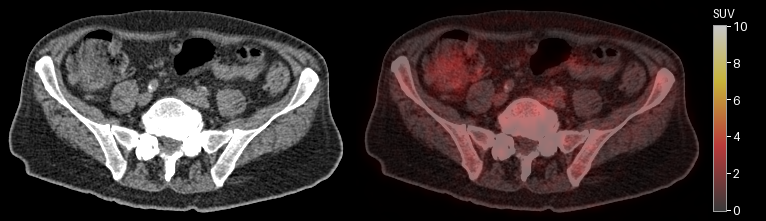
PET/CT with FDG, axial view; CT on the left, PET fused with CT on the right.
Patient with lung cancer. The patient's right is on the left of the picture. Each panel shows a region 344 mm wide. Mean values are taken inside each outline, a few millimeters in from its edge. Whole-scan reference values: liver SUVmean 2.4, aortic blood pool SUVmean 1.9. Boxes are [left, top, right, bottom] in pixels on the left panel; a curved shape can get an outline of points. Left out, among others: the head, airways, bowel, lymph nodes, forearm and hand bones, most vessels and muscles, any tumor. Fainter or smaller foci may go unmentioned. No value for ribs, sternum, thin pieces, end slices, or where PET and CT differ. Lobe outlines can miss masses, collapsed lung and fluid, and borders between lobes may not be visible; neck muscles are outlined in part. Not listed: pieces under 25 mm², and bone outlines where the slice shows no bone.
Pelvis.
| Structure | Location | Uptake |
|---|---|---|
| left iliac artery | [198, 86, 209, 96] | - |
| right iliac artery | [147, 80, 158, 91] | - |
| left iliac vein | [178, 87, 209, 108] | SUVmean 1.7, below the liver |
| right iliac vein | [136, 92, 151, 105] | - |
| left deep back muscles | [175, 160, 209, 191] | SUVmean 0.7 |
| right deep back muscles | [127, 160, 163, 190] | SUVmean 0.6 |
| left gluteus medius | outline 313,95 317,97 314,116 299,140 255,162 241,163 244,152 264,130 299,109 | SUVmean 0.8 |
| right gluteus medius | outline 36,87 45,90 70,117 88,130 100,146 101,159 56,133 36,97 | SUVmean 0.7 |
| left iliacus | outline 292,87 294,93 289,102 262,122 246,128 232,125 236,118 249,117 259,107 279,100 | SUVmean 0.9 |
| left psoas | [216, 89, 245, 116] | SUVmean 0.8 |
| right psoas | [110, 81, 138, 111] | SUVmean 0.8 |
| right iliacus | outline 64,89 103,112 109,120 101,122 79,111 69,102 | SUVmean 0.8 |
| left ilium | outline 306,67 314,70 317,82 305,102 276,116 253,136 235,160 231,173 222,185 216,186 210,171 229,145 233,130 255,129 282,110 295,94 301,72 | SUVmean 1.7 |
| right ilium | outline 44,55 51,58 58,88 68,102 89,120 109,124 115,146 126,161 120,179 116,180 106,165 104,150 92,130 47,91 35,68 36,61 | SUVmean 1.6 |
| sacrum | [112, 123, 232, 168] | SUVmean 1.3 |
| vertebra | [143, 98, 199, 126] and [186, 145, 198, 156] and [141, 147, 157, 159] | SUVmean 2.1 |